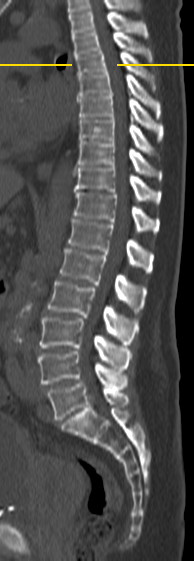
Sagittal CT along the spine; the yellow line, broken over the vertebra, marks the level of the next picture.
The line runs through the body of T5.
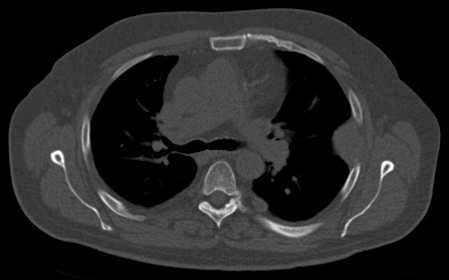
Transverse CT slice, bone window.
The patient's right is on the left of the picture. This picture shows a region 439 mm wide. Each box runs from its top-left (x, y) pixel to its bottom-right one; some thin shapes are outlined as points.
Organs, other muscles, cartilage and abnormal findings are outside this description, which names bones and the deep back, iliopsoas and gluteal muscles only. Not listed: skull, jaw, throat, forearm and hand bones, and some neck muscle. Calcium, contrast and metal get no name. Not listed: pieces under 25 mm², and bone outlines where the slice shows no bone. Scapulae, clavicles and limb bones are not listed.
Labeled structures:
- T5 vertebra: (203, 161) to (236, 195) and (198, 202) to (236, 226)
- Part of T6: (226, 200) to (233, 206)
- Left 3rd rib: (282, 42) to (324, 64)
- Left 4th rib: (350, 91) to (361, 124)
- Left 5th rib: (340, 162) to (359, 201)
- Left 6th rib: outline (256, 215) (263, 223) (267, 219) (277, 225) (290, 228) (319, 224) (304, 235) (288, 236) (265, 226) and (238, 195) to (248, 210)
- Right 3rd rib: (111, 54) to (150, 79)
- Right 4th rib: (82, 117) to (88, 164)
- Right 5th rib: outline (99, 191) (118, 200) (129, 214) (145, 218) (133, 219) (119, 215) (100, 198)
- Sternum: (210, 34) to (245, 50)
- Left deep back muscles: (223, 217) to (262, 241)
- Right deep back muscles: (173, 212) to (212, 239)